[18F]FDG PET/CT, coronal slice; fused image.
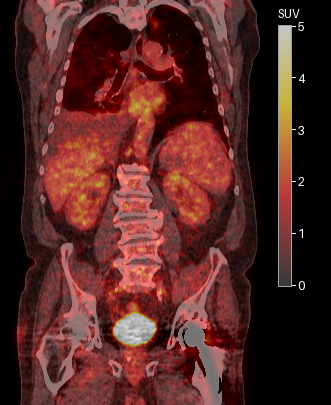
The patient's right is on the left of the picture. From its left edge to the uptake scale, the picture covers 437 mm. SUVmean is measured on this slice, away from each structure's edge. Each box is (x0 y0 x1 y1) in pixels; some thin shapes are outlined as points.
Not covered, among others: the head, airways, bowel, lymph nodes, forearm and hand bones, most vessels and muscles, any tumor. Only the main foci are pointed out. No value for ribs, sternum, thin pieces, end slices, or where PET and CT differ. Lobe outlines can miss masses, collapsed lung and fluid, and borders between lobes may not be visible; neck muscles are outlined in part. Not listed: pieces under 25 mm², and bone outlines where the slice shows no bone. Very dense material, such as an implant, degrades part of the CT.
The plane lies in the back part of the trunk.
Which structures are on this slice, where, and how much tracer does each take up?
The right adrenal gland is at (103 163 107 168). The urinary bladder is at (114 319 151 342), peak above SUV 5, the top of the scale. Left kidney (162 174 208 226): SUVmean 2.0. The right kidney is at (65 172 109 228), SUVmean 2.1. The liver is at (43 129 103 209), SUVmean 2.0. Left lower lobe outline 166,92 171,96 177,97 213,97 224,136 226,137 227,149 222,131 207,119 183,119 177,123 167,125 160,131 163,138 153,145 157,120 159,116 167,113 168,105 170,104: SUVmean 0.6. Right middle lobe, (63 84 100 111) and (103 101 117 111) and (106 92 111 96) and (117 97 121 100), SUVmean 0.8. The left upper lobe is at (147 6 213 96), SUVmean 0.5. The right upper lobe is at (65 15 130 89), SUVmean 0.7. The spleen is at (159 122 230 194), SUVmean 1.8. Left atrium (133 88 154 106): SUVmean 2.1. Aorta, (133 109 154 158) and (145 43 161 57), SUVmean 1.8. Left iliac vein at (157 281 165 291). Pulmonary artery (154 58 172 70): SUVmean 1.7. Left gluteus medius, (216 266 234 325), SUVmean 0.9. Right gluteus medius (35 259 60 335): SUVmean 0.8. The left gluteus minimus is at (204 289 214 325), SUVmean 0.8. The right gluteus minimus is at outline 62,279 65,279 69,285 71,303 62,318 50,331 47,331 61,303, SUVmean 0.7. The left iliopsoas is at (173 259 210 301), SUVmean 1.3. The left psoas is at outline 153,184 165,202 179,236 177,256 172,267 168,265 162,248 164,243 164,229 162,228 164,212 153,203 154,195 151,190, SUVmean 0.8. Right psoas, (94 199 116 261), SUVmean 0.8. Right iliopsoas, (70 257 102 293), SUVmean 1.0. Left hip bone outline 210,247 216,247 223,255 226,263 222,263 219,266 205,294 204,305 202,306 206,315 204,323 201,327 184,329 173,346 167,348 178,307 202,286 211,271: SUVmean 0.9. Left inferior pubic (ischiopubic) ramus (145 360 157 376): SUVmean 0.9. The right ilium and acetabulum are at outline 67,242 72,246 68,255 71,275 79,287 91,292 94,296 94,316 97,321 99,348 95,346 89,348 93,336 81,325 68,323 64,316 64,313 68,313 72,305 71,292 65,276 60,248, SUVmean 1.0. Right inferior pubic (ischiopubic) ramus, (109 360 120 376), SUVmean 0.8. Left femur (183 326 221 404): SUVmean 0.3. Right femur (37 322 90 395): SUVmean 0.6. The left humerus is at (218 0 224 5). Right humerus: (37 0 55 14). The left scapula is at (190 0 226 40) and (228 64 231 81), SUVmean 0.7. The right scapula is at (45 0 80 57), SUVmean 0.7. Vertebrae (parts of 9 levels), (119 0 127 3) and (139 0 145 1) and (119 2 145 27) and (129 24 143 29) and (122 163 146 170) and (116 169 151 194) and (114 195 155 218) and (114 219 157 243) and (116 238 161 261) and (114 262 159 284), SUVmean 1.6. The right ribs are at (101 6 122 18) and (78 13 94 27) and (68 43 72 51) and (64 60 69 68) and (61 77 65 85) and (56 90 62 102) and (54 107 59 115) and (48 122 53 132) and (42 144 46 155) and (39 167 42 173) and (40 195 44 201). Left ribs: (146 0 186 12) and (194 22 201 29) and (203 37 208 46) and (206 52 210 61) and (209 67 212 76) and (213 84 217 95) and (218 105 223 115) and (224 126 227 136) and (229 148 232 158) and (234 186 238 194).